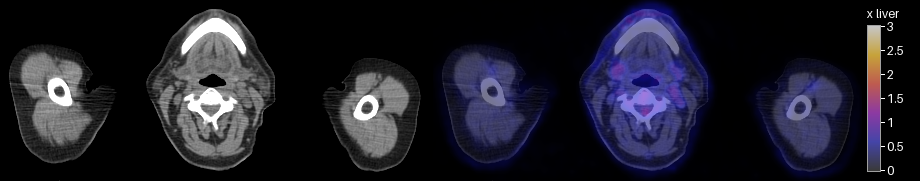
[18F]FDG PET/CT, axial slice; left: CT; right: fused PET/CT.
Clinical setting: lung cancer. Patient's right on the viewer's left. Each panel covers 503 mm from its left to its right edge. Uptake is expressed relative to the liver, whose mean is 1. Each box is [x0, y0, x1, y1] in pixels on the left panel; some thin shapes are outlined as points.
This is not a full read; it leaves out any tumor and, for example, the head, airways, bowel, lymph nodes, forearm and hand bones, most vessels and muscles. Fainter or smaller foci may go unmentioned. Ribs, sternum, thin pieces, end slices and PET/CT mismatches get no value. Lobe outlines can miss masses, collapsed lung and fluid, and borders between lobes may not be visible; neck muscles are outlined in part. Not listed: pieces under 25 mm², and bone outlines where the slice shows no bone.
Level of the middle cervical spine.
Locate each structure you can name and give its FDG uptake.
[{"structure": "left humerus", "location": "[354, 94, 378, 119]", "uptake": "mean uptake 0.2 times the liver's"}, {"structure": "right humerus", "location": "[48, 77, 71, 104]", "uptake": "mean uptake 0.2 times the liver's"}, {"structure": "cervical vertebra", "location": "outline 207,89 214,89 224,102 230,97 236,101 231,104 230,110 217,117 216,129 211,121 204,123 203,117 197,111 191,110 188,107 190,102 184,99 191,94 201,95", "uptake": "mean uptake 0.8 times the liver's"}]